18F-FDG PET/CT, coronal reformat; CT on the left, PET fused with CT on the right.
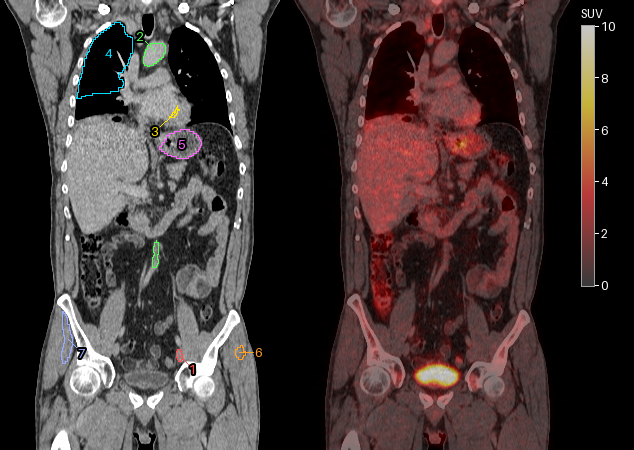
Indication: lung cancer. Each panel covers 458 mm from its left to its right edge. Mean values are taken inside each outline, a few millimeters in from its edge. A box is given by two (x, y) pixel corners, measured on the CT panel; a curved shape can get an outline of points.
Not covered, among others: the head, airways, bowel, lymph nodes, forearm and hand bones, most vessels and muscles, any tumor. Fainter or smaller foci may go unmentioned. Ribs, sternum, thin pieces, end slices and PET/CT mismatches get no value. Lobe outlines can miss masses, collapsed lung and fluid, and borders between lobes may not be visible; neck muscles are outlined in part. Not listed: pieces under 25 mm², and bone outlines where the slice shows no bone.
The plane lies in the middle of the trunk.
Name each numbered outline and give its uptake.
1: left external iliac vein
2: aorta, SUVmean 1.4
3: left ventricle
4: right upper lobe, SUVmean 0.6
5: stomach, SUVmean 2.9; in or next to it: peak SUV 5.3 in this picture
6: left gluteus medius
7: right gluteus minimus, SUVmean 0.9
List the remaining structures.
Urinary bladder: (124, 367)-(168, 387); peak above SUV 10, the top of the scale
Liver: (67, 118)-(146, 233); SUVmean 2.3
Left lower lobe: (188, 112)-(230, 130)
Right middle lobe: (75, 92)-(127, 121); SUVmean 1.0
Left upper lobe: (168, 26)-(226, 117); SUVmean 0.4
Pancreas: (166, 161)-(186, 179) and (133, 212)-(146, 224); SUVmean 1.7
Myocardium: (166, 99)-(190, 126); SUVmean 2.9
Left atrium: (137, 88)-(177, 119); SUVmean 1.5
Right atrium: (138, 114)-(144, 119)
Left iliac artery: (175, 336)-(179, 344)
Right common iliac artery: (140, 268)-(152, 290)
Right iliac artery: (119, 326)-(124, 336)
Right external iliac vein: (112, 343)-(118, 355)
Inferior vena cava: (134, 118)-(146, 145); SUVmean 1.6
Portal and splenic vein: (115, 182)-(146, 196) and (170, 182)-(175, 190); SUVmean 1.7
Pulmonary artery: (134, 69)-(168, 87); SUVmean 1.6
Right gluteus medius: (44, 319)-(61, 372); SUVmean 0.9
Left gluteus minimus: (221, 330)-(237, 372); SUVmean 0.7
Left iliopsoas: (178, 302)-(224, 359) and (207, 388)-(223, 413); SUVmean 0.8
Right iliopsoas: (75, 289)-(123, 353) and (70, 399)-(81, 411); SUVmean 0.9
Left hip bone: outline (230, 309) (236, 311) (239, 320) (232, 326) (226, 338) (217, 347) (212, 370) (201, 372) (191, 381) (189, 387) (180, 389) (175, 383) (178, 369) (183, 362) (201, 361) (214, 337) (222, 331); SUVmean 1.5
Left pubic bone: (147, 392)-(162, 408); SUVmean 1.5
Right ilium and acetabulum: outline (64, 292) (69, 296) (75, 320) (91, 348) (98, 354) (106, 356) (111, 362) (114, 381) (109, 387) (105, 387) (99, 372) (80, 366) (77, 363) (77, 341) (70, 325) (70, 319) (64, 309) (57, 303) (59, 296); SUVmean 1.5
Right pubic bone: (129, 392)-(142, 408); SUVmean 1.6
Left clavicle: (178, 2)-(187, 12)
Right clavicle: (98, 4)-(108, 14); SUVmean 0.7
Left femur: (193, 375)-(213, 398); SUVmean 0.6
Right femur: (70, 367)-(99, 393) and (51, 429)-(69, 449); SUVmean 0.6
Right humerus: (35, 0)-(66, 27); SUVmean 0.6
Vertebra: (141, 0)-(151, 5)
Right ribs: (96, 22)-(109, 33) and (84, 37)-(90, 46) and (78, 58)-(81, 66) and (72, 75)-(77, 85) and (70, 96)-(74, 106) and (68, 116)-(72, 126) and (67, 135)-(70, 145) and (61, 161)-(66, 170) and (62, 184)-(66, 192) and (64, 206)-(69, 216) and (66, 234)-(67, 239)
Left ribs: (186, 22)-(198, 31) and (204, 37)-(210, 46) and (214, 52)-(219, 61) and (221, 69)-(226, 78) and (225, 90)-(230, 100) and (229, 112)-(233, 125) and (234, 135)-(240, 147) and (240, 163)-(245, 173) and (238, 187)-(242, 198)
Focal uptake in the lower neck or upper chest, near the midline, at (136, 21)-(138, 27): peak SUV 3.5 in this picture.